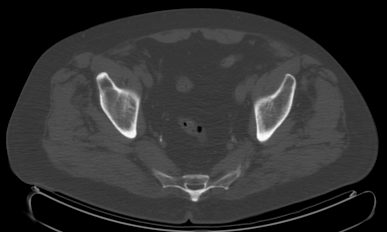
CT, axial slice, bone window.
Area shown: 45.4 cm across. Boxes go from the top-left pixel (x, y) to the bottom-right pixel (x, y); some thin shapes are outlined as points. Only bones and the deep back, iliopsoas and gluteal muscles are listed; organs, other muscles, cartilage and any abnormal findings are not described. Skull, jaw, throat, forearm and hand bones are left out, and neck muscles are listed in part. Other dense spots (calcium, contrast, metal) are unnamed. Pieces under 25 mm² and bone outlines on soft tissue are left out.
The slice passes through the pelvis.
| Structure | Location |
|---|---|
| left iliac bone | (254, 74) to (295, 142) |
| right iliac bone | (96, 72) to (139, 138) |
| sacrum | outline (237, 168) (240, 173) (227, 188) (211, 187) (202, 192) (195, 201) (181, 188) (163, 187) (154, 174) (156, 170) (175, 179) (201, 174) (206, 175) (213, 183) |
| left gluteus maximus | (232, 147) to (337, 196) |
| right gluteus maximus | (46, 140) to (159, 196) |
| left gluteus medius | (272, 82) to (338, 151) |
| right gluteus medius | (49, 86) to (92, 146) |
| left gluteus minimus | outline (307, 78) (313, 79) (318, 85) (313, 91) (309, 108) (289, 130) (281, 133) (280, 129) (298, 105) (301, 84) |
| right gluteus minimus | outline (79, 77) (84, 78) (95, 106) (112, 125) (115, 134) (102, 130) (81, 107) (74, 88) |
| left iliopsoas muscle | (253, 58) to (300, 97) |
| right iliopsoas muscle | (91, 58) to (138, 90) |